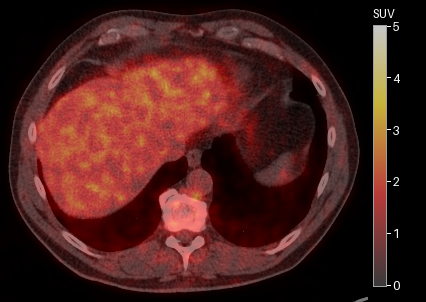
FDG PET/CT, transverse slice; fused image.
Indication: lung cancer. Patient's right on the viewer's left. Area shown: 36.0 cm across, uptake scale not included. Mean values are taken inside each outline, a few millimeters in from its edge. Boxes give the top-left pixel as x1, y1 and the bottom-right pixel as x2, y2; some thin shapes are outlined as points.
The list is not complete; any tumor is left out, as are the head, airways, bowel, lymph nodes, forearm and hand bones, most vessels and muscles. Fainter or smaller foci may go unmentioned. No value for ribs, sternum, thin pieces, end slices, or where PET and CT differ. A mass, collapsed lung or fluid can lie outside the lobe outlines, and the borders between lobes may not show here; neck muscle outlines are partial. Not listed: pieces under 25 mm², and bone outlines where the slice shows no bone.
Level of the lung bases and upper abdomen.
Structures:
- Liver: x1=37 y1=58 x2=222 y2=214; SUVmean 1.9
- Left lower lobe: x1=202 y1=105 x2=326 y2=247; SUVmean 0.4
- Right lower lobe: outline 182,157 186,158 186,173 158,195 158,222 146,238 132,247 107,251 86,244 60,221 48,199 52,198 56,207 70,217 82,220 107,217 129,205 163,165; SUVmean 0.7
- Left upper lobe: x1=291 y1=71 x2=318 y2=105
- Spleen: x1=262 y1=154 x2=290 y2=181
- Aorta: x1=187 y1=168 x2=213 y2=196; SUVmean 1.1
- Inferior vena cava: x1=157 y1=140 x2=184 y2=161; SUVmean 1.6
- Left deep back muscles: x1=191 y1=248 x2=252 y2=274; SUVmean 0.8
- Right deep back muscles: x1=119 y1=246 x2=181 y2=276; SUVmean 0.8
- Vertebrae (parts of two levels): x1=160 y1=191 x2=206 y2=231 and x1=193 y1=237 x2=202 y2=242 and x1=167 y1=242 x2=202 y2=265
- Right ribs: x1=48 y1=68 x2=64 y2=88 and x1=30 y1=123 x2=35 y2=142 and x1=36 y1=177 x2=45 y2=199 and x1=63 y1=232 x2=101 y2=258
- Left ribs: x1=313 y1=77 x2=324 y2=96 and x1=328 y1=128 x2=333 y2=147 and x1=317 y1=174 x2=327 y2=196 and x1=265 y1=231 x2=298 y2=253